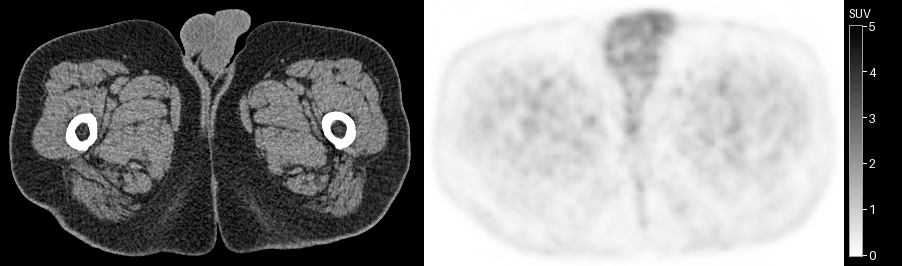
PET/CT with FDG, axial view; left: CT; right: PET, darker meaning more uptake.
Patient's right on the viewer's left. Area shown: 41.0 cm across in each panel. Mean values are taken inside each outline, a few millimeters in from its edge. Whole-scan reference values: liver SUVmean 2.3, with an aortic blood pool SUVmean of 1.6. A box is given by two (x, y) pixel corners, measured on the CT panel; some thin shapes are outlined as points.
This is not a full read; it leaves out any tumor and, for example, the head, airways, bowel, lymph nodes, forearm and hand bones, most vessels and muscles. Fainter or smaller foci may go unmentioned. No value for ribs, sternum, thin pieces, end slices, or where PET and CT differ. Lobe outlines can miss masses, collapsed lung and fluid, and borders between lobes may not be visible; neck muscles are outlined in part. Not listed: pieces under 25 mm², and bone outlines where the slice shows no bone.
Level of the upper thighs, below the pelvic bones.
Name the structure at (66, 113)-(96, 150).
Right femur, SUVmean 0.6.
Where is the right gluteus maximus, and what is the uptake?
At (69, 168)-(127, 215); SUVmean 0.5.
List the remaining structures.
Left gluteus maximus: (329, 166)-(359, 208); SUVmean 0.5
Left femur: (322, 111)-(355, 148); SUVmean 0.8